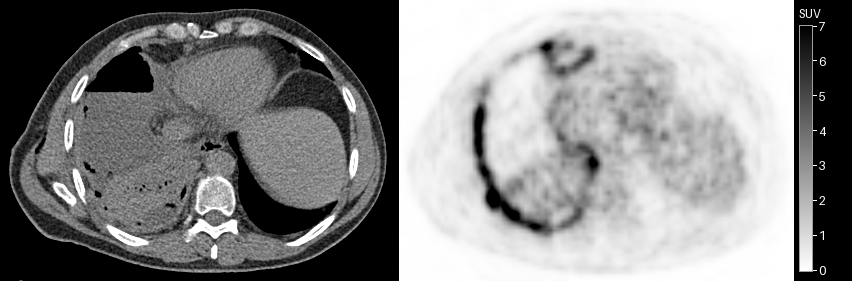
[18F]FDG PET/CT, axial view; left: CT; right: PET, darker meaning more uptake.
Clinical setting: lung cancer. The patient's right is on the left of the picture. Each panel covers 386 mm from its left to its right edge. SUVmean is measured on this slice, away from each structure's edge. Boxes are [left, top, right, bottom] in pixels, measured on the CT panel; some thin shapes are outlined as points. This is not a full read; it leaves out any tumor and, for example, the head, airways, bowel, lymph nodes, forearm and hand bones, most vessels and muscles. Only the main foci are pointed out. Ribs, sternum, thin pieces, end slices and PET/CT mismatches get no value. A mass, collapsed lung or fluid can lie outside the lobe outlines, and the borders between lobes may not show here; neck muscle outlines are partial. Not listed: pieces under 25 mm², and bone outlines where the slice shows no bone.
Level of the lung bases and upper abdomen.
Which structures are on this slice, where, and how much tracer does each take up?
The liver is at [243, 110, 348, 212], SUVmean 2.0. Left lower lobe, outline 231,135 236,136 241,157 253,176 254,184 263,193 294,211 325,213 330,209 329,212 301,231 289,234 263,231 251,220 240,200 239,156 231,146, SUVmean 0.7. Right lower lobe: [85, 164, 95, 173] and [164, 203, 175, 207] and [94, 190, 101, 197] and [180, 187, 184, 199]. Right middle lobe, [88, 47, 152, 90], SUVmean 0.6. The left upper lobe is at [300, 53, 329, 75]. The myocardium is at [217, 59, 273, 124], SUVmean 2.3. The right atrium is at [168, 99, 189, 117]. The right ventricle is at [176, 47, 258, 107], SUVmean 1.8. Aorta, [205, 150, 236, 175], SUVmean 1.8. Inferior vena cava, [162, 119, 193, 141], SUVmean 2.0. The left deep back muscles are at [220, 236, 272, 260], SUVmean 0.7. The right deep back muscles are at [157, 235, 209, 257], SUVmean 0.7. Right scapula: [53, 183, 75, 204]. Sternum at [201, 31, 216, 37]. Vertebrae (parts of two levels) [196, 176, 235, 215] and [183, 222, 238, 241] and [211, 245, 216, 257]: SUVmean 2.0. Right ribs: [73, 76, 87, 102] and [65, 121, 72, 150] and [74, 170, 85, 200] and [108, 226, 148, 244]. Left ribs at [302, 45, 323, 61] and [343, 88, 354, 112] and [349, 150, 356, 178] and [287, 216, 333, 245].
An area of increased uptake lies in the lower chest or upper abdomen, right of the midline, covering [74, 103, 153, 234]; peak above SUV 7, the top of the scale. A focus of increased uptake lies in the chest, right of the midline, next to the right middle lobe, at [138, 40, 155, 65]; peak above SUV 7, the top of the scale. Focal uptake in the lower chest or upper abdomen, right of the midline, next to the inferior vena cava, at [162, 143, 200, 178]: peak above SUV 7, the top of the scale. A focus of increased uptake lies in the lower chest or upper abdomen, right of the midline, at [156, 67, 168, 75]; peak SUV 5.2 in this picture. Focal uptake in the lower chest or upper abdomen, right of the midline, at [162, 189, 189, 226]: peak SUV 5.1 in this picture. A focus of increased uptake lies in the lower chest or upper abdomen, right of the midline, next to the inferior vena cava, at [159, 132, 165, 141]; peak SUV 4.9 in this picture.